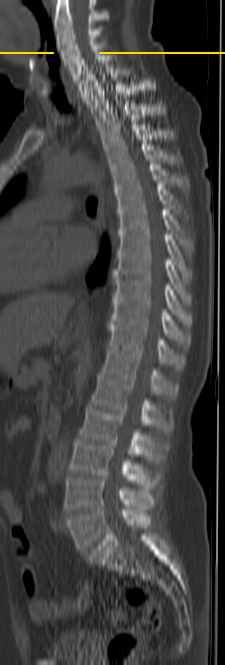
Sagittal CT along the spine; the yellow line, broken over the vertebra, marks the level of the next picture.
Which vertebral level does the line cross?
The line crosses the C4 vertebral body.
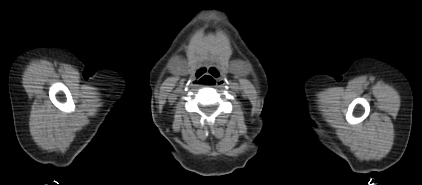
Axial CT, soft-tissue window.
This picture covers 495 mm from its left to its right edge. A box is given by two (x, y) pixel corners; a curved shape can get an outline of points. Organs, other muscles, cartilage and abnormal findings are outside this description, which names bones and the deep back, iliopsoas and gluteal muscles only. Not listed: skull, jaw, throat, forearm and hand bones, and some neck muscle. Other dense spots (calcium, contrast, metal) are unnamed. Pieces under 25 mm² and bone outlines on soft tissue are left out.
On this slice:
- C4: (183, 87)-(232, 123)
- Left humerus: (346, 97)-(369, 123)
- Right humerus: (49, 82)-(73, 111)